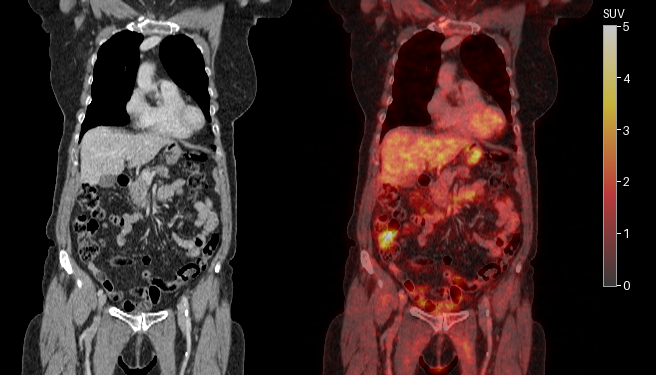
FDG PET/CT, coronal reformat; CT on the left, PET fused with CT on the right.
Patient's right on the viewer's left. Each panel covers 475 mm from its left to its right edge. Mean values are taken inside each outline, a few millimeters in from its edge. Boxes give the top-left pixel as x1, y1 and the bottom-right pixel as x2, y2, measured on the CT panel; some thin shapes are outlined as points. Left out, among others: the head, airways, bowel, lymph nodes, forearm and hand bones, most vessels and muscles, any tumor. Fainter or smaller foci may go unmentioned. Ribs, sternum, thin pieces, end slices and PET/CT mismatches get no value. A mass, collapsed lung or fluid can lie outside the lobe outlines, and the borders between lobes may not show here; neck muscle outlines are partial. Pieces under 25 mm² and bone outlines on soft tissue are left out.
The plane lies in the front part of the trunk.
[{"structure": "bladder", "location": "x1=134 y1=309 x2=144 y2=314"}, {"structure": "gallbladder", "location": "x1=98 y1=174 x2=114 y2=186", "uptake": "mean SUV 1.8"}, {"structure": "liver", "location": "x1=79 y1=127 x2=172 y2=185", "uptake": "mean SUV 2.3"}, {"structure": "lower lobe of the right lung", "location": "x1=81 y1=127 x2=89 y2=136"}, {"structure": "middle lobe of the right lung", "location": "x1=82 y1=92 x2=130 y2=126", "uptake": "mean SUV 0.3"}, {"structure": "upper lobe of the left lung", "location": "x1=159 y1=36 x2=209 y2=121", "uptake": "mean SUV 0.4"}, {"structure": "upper lobe of the right lung", "location": "x1=91 y1=30 x2=142 y2=91", "uptake": "mean SUV 0.4"}, {"structure": "pancreas", "location": "x1=129 y1=174 x2=146 y2=205 and x1=143 y1=165 x2=169 y2=177", "uptake": "mean SUV 1.7"}, {"structure": "stomach with its contents", "location": "x1=163 y1=144 x2=182 y2=164", "uptake": "mean SUV 2.8; within 1 cm of its outline or inside it: SUV up to 4.3 here"}, {"structure": "heart muscle", "location": "x1=175 y1=103 x2=205 y2=132", "uptake": "mean SUV 2.1"}, {"structure": "right atrium", "location": "x1=126 y1=88 x2=148 y2=126", "uptake": "mean SUV 1.2"}, {"structure": "left ventricle", "location": "x1=187 y1=111 x2=200 y2=126"}, {"structure": "right ventricle", "location": "x1=145 y1=88 x2=189 y2=138", "uptake": "mean SUV 1.5"}, {"structure": "aorta", "location": "x1=137 y1=62 x2=154 y2=93", "uptake": "mean SUV 1.2"}, {"structure": "left external iliac or femoral artery", "location": "x1=182 y1=296 x2=189 y2=325"}, {"structure": "right external iliac or femoral artery", "location": "x1=98 y1=289 x2=102 y2=295"}, {"structure": "left femoral vein", "location": "x1=177 y1=302 x2=184 y2=323", "uptake": "mean SUV 0.8"}, {"structure": "right external iliac or femoral vein", "location": "x1=98 y1=294 x2=105 y2=312"}, {"structure": "portal or splenic vein", "location": "x1=141 y1=172 x2=155 y2=181 and x1=126 y1=156 x2=131 y2=160"}, {"structure": "pulmonary artery", "location": "x1=159 y1=81 x2=174 y2=89"}, {"structure": "left iliopsoas muscle", "location": "x1=192 y1=276 x2=212 y2=318", "uptake": "mean SUV 1.1"}, {"structure": "right iliopsoas muscle", "location": "x1=72 y1=264 x2=95 y2=323", "uptake": "mean SUV 1.1"}, {"structure": "left pubis", "location": "x1=141 y1=311 x2=166 y2=331", "uptake": "mean SUV 1.6"}, {"structure": "left iliac bone", "location": "x1=216 y1=264 x2=219 y2=271"}, {"structure": "right pubis", "location": "x1=110 y1=307 x2=140 y2=331", "uptake": "mean SUV 1.1"}, {"structure": "right iliac bone", "location": "x1=60 y1=249 x2=71 y2=273", "uptake": "mean SUV 1.0"}, {"structure": "sternum", "location": "x1=140 y1=19 x2=172 y2=33"}, {"structure": "right ribs", "location": "x1=126 y1=22 x2=132 y2=31 and x1=110 y1=30 x2=119 y2=35 and x1=98 y1=39 x2=106 y2=46 and x1=91 y1=54 x2=95 y2=65 and x1=88 y1=77 x2=92 y2=83 and x1=86 y1=97 x2=90 y2=104 and x1=79 y1=114 x2=83 y2=123 and x1=75 y1=135 x2=78 y2=141 and x1=72 y1=150 x2=76 y2=164"}, {"structure": "left ribs", "location": "x1=193 y1=47 x2=201 y2=55 and x1=204 y1=67 x2=209 y2=74 and x1=208 y1=88 x2=212 y2=95 and x1=209 y1=107 x2=214 y2=115 and x1=212 y1=126 x2=217 y2=134"}]
Further areas of uptake in the abdomen or pelvis: x1=82 y1=231 x2=93 y2=241; peak above the display maximum of SUV 5.